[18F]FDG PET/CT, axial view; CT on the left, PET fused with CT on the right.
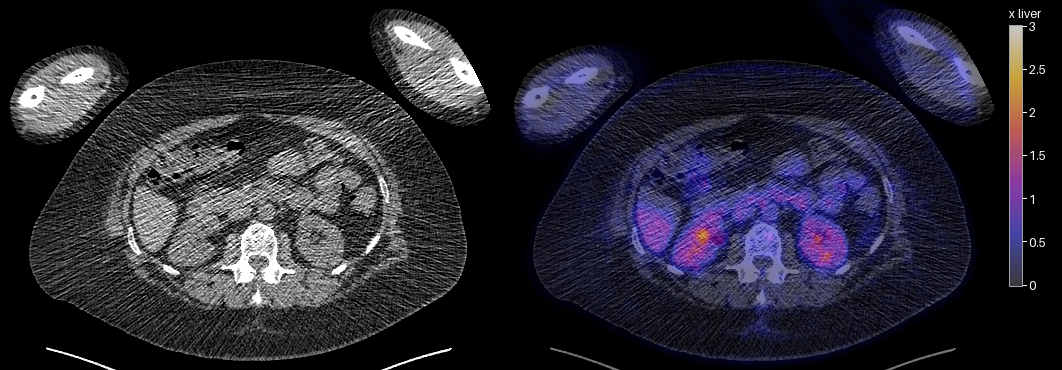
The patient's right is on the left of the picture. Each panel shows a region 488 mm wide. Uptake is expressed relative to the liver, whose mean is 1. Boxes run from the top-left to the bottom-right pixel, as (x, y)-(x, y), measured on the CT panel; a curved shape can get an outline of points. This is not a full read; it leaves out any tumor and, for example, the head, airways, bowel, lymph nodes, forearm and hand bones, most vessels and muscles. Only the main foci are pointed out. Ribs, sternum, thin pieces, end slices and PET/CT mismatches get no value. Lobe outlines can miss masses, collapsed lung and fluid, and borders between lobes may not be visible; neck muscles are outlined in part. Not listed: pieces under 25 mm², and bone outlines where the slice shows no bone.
Abdomen.
Anatomy and uptake:
Left kidney: (297, 215)-(343, 268); about 1.1 x liver
Right kidney: (168, 216)-(218, 266); about 1.2 x liver
Liver: (133, 184)-(178, 252); here 0.7 times the whole liver's mean
Pancreas: (214, 189)-(248, 205); about 0.4 x liver
Aorta: (257, 203)-(276, 220); about 0.6 x liver
IVC: (228, 206)-(250, 220)
Left paraspinal muscles: (265, 274)-(324, 307); about 0.2 x liver
Right paraspinal muscles: (190, 274)-(252, 306); about 0.1 x liver
Left psoas muscle: (281, 234)-(290, 259)
Right psoas muscle: (225, 234)-(236, 259)
Vertebrae (parts of two levels): outline (255, 224) (271, 229) (276, 242) (276, 263) (284, 270) (293, 271) (283, 273) (278, 283) (273, 282) (266, 271) (270, 261) (263, 254) (254, 253) (247, 258) (252, 270) (248, 270) (240, 282) (235, 280) (231, 269) (222, 267) (239, 261) (242, 235) and (245, 273)-(252, 281) and (264, 275)-(269, 281) and (254, 291)-(260, 301); about 0.6 x liver
Right ribs: (128, 227)-(139, 253) and (164, 265)-(178, 273)
Left ribs: (379, 177)-(387, 201) and (367, 236)-(380, 252) and (333, 264)-(344, 273)
On PET there is increased uptake at (196, 233)-(201, 239), in or next to the right kidney (up to 2.3 x liver).